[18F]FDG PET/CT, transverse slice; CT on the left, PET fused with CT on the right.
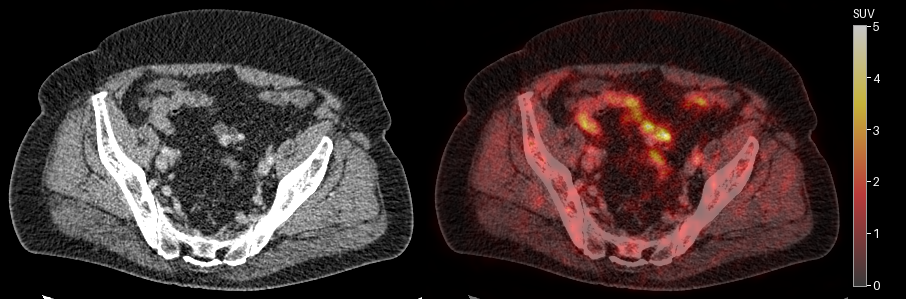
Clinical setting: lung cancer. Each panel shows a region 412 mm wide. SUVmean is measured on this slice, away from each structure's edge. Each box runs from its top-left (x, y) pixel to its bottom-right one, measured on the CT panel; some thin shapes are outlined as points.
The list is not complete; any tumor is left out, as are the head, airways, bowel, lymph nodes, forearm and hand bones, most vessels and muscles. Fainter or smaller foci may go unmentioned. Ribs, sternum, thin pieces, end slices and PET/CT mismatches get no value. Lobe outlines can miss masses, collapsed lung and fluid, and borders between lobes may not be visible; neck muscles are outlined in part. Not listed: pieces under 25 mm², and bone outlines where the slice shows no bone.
Pelvic level.
Anatomy and uptake:
- Left external iliac artery: (268, 150) to (273, 163)
- Right external iliac artery: (160, 147) to (175, 156)
- Left external iliac vein: (257, 157) to (270, 175)
- Right iliac vein: (156, 154) to (167, 169)
- Left gluteus maximus: outline (363, 225) (379, 227) (378, 235) (367, 244) (294, 261) (258, 275) (246, 272) (246, 268) (259, 257) (286, 242); mean SUV 0.5
- Right gluteus maximus: outline (54, 197) (84, 205) (141, 237) (152, 248) (158, 266) (146, 266) (116, 250) (66, 232) (54, 223) (49, 212) (49, 200); mean SUV 0.5
- Left gluteus medius: (290, 148) to (376, 230); mean SUV 0.8
- Right gluteus medius: outline (71, 114) (78, 117) (78, 149) (85, 170) (127, 205) (125, 212) (114, 212) (88, 199) (66, 195) (49, 184) (48, 167) (57, 136) (66, 117); mean SUV 0.8
- Left gluteus minimus: outline (339, 142) (349, 145) (349, 152) (338, 181) (318, 203) (305, 206) (306, 199) (327, 178) (334, 147); mean SUV 0.9
- Right gluteus minimus: outline (85, 108) (92, 113) (96, 152) (112, 174) (115, 186) (109, 186) (99, 178) (86, 161) (80, 123) (80, 113); mean SUV 0.7
- Left iliopsoas muscle: (276, 119) to (330, 172); mean SUV 0.9
- Right iliopsoas muscle: (108, 105) to (156, 164); mean SUV 0.7
- Left iliac bone: outline (323, 136) (329, 137) (332, 150) (318, 186) (272, 231) (264, 246) (253, 253) (254, 228) (270, 213) (280, 180) (314, 152); mean SUV 1.1
- Right iliac bone: outline (99, 93) (104, 93) (102, 99) (116, 143) (141, 168) (152, 194) (156, 227) (155, 238) (150, 243) (143, 235) (122, 188) (100, 158) (93, 106) (93, 96); mean SUV 1.2
- Sacrum: (157, 207) to (252, 266); mean SUV 0.9